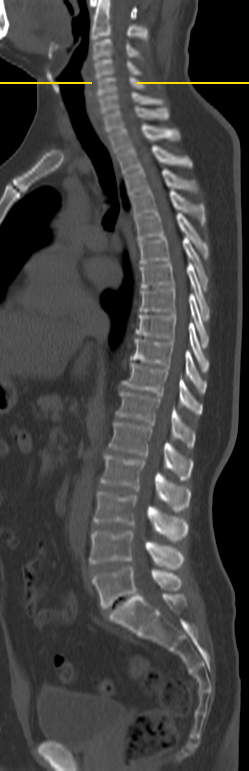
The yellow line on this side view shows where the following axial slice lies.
The line runs through the body of C5.
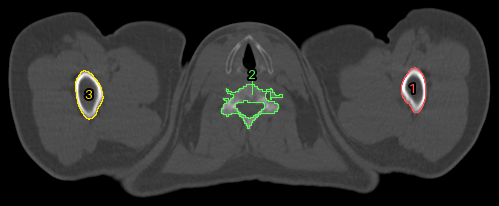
Axial CT, bone window.
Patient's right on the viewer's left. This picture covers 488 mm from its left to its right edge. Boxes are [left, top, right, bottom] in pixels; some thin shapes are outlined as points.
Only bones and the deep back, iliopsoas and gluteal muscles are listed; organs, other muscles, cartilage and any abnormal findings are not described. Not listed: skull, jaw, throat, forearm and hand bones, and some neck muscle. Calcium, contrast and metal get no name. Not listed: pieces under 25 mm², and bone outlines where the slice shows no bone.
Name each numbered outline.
1: left humerus
2: C5 vertebra
3: right humerus